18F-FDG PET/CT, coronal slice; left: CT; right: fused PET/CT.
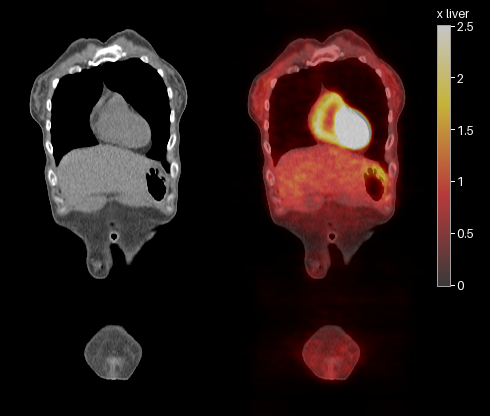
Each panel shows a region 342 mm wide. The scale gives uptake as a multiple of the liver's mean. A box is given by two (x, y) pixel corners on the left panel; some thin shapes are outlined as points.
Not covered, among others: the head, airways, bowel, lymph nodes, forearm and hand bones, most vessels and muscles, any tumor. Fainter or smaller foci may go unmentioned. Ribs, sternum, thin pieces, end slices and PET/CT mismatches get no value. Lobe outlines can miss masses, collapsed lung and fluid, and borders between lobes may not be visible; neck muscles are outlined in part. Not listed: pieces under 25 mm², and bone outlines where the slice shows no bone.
The plane lies in the front part of the trunk.
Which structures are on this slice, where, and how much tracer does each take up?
Anatomy and uptake:
Liver: (57, 144)-(150, 203); mean uptake on this slice 1.0 times the whole liver's mean
Left lower lobe: (152, 150)-(165, 164)
Right lower lobe: (53, 152)-(61, 160)
Right middle lobe: (50, 103)-(96, 153); mean uptake 0.3 times the liver's
Left upper lobe: (102, 58)-(169, 156); mean uptake 0.2 times the liver's
Right upper lobe: (51, 66)-(102, 110); mean uptake 0.3 times the liver's
Stomach: (145, 167)-(165, 201); mean uptake 0.7 times the liver's
Myocardium: outline (130, 112) (141, 114) (150, 126) (150, 140) (142, 145) (129, 136) (124, 125) (124, 120); peak above 2.5 times the liver's mean, the top of the scale
Left ventricle: (131, 118)-(147, 141); above 2.5 times the liver's mean, the top of the scale
Right ventricle: (95, 94)-(139, 147); mean uptake 2.3 times the liver's
Sternum: (91, 45)-(119, 65)
Right ribs: (69, 67)-(78, 72) and (53, 79)-(58, 87) and (46, 101)-(50, 110) and (46, 122)-(49, 128) and (46, 142)-(51, 153) and (48, 171)-(55, 183)
Left ribs: (141, 56)-(147, 63) and (157, 69)-(162, 76) and (168, 88)-(171, 98) and (170, 111)-(173, 121) and (168, 135)-(175, 149) and (170, 163)-(177, 173)